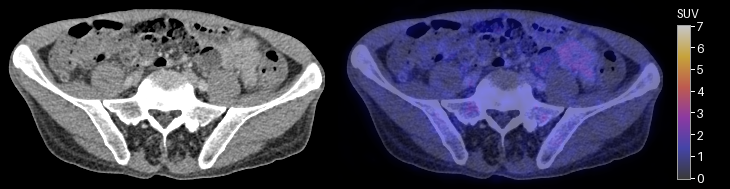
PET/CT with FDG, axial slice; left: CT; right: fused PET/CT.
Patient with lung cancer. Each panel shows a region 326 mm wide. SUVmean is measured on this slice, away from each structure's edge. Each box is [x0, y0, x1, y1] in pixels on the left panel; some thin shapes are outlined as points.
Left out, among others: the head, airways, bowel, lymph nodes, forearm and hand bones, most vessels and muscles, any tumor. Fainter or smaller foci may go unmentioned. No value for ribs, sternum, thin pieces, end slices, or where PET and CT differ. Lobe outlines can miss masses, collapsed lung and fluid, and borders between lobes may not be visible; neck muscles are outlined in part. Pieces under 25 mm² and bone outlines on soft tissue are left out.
The slice passes through the pelvis.
[{"structure": "left iliac artery", "location": "[200, 81, 206, 90]"}, {"structure": "right iliac artery", "location": "[126, 76, 131, 84]"}, {"structure": "left iliac vein", "location": "[184, 70, 199, 87]"}, {"structure": "right iliac vein", "location": "[129, 73, 139, 84]"}, {"structure": "left deep back muscles", "location": "[170, 139, 194, 170]", "uptake": "SUVmean 0.6"}, {"structure": "right deep back muscles", "location": "[132, 134, 160, 170]", "uptake": "SUVmean 0.5"}, {"structure": "left gluteus maximus", "location": "[221, 144, 262, 163]", "uptake": "SUVmean 0.8"}, {"structure": "right gluteus maximus", "location": "[75, 138, 108, 157]"}, {"structure": "left gluteus medius", "location": "[233, 93, 313, 143]", "uptake": "SUVmean 0.8"}, {"structure": "right gluteus medius", "location": "outline 24,77 88,117 99,133 99,140 81,137 58,123 24,86", "uptake": "SUVmean 0.8"}, {"structure": "left iliopsoas", "location": "[207, 70, 283, 106]", "uptake": "SUVmean 0.9"}, {"structure": "right iliopsoas", "location": "[60, 64, 125, 98]", "uptake": "SUVmean 0.9"}, {"structure": "left ilium", "location": "outline 312,62 320,71 319,86 246,118 211,166 203,169 200,166 198,158 204,142 230,108 256,107 282,96 300,80", "uptake": "SUVmean 1.2"}, {"structure": "right ilium", "location": "outline 21,44 29,48 53,85 78,99 100,101 125,141 129,153 125,164 118,163 82,107 38,83 13,63 13,53", "uptake": "SUVmean 1.2"}, {"structure": "sacrum", "location": "outline 146,79 152,79 164,90 189,85 198,101 225,110 203,126 198,124 196,129 190,130 181,123 166,134 164,144 163,133 146,118 136,124 127,124 103,104 106,99 134,96", "uptake": "SUVmean 1.3"}]